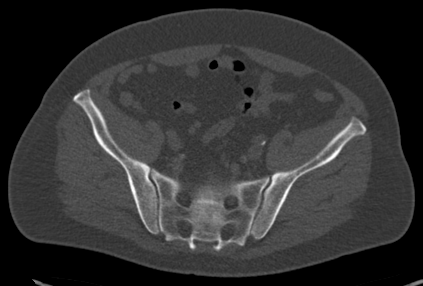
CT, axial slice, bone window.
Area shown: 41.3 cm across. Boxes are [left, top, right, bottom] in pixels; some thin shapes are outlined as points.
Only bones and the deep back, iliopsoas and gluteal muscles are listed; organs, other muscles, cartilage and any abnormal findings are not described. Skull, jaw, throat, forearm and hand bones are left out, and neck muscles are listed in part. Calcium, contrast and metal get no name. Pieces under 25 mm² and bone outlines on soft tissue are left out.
Pelvis.
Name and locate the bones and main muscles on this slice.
The left iliac bone is at outline 352,116 361,120 365,132 346,141 330,161 298,176 270,229 261,238 255,238 251,233 252,225 262,207 263,194 272,174 290,170 318,153 326,143 345,132. Right iliac bone: outline 83,90 90,93 113,138 150,168 148,178 153,183 157,199 157,227 153,232 141,221 125,168 101,147 91,120 74,101 75,94. Sacrum at [152, 171, 267, 250]. Right paraspinal muscles at [174, 240, 185, 247]. Left gluteus maximus: outline 335,208 348,211 347,219 338,226 273,252 254,253 286,223 310,219. Right gluteus maximus: outline 61,188 80,191 106,207 124,213 139,223 159,247 148,249 72,215 61,201. Left gluteus medius at [285, 146, 368, 215]. The right gluteus medius is at [57, 117, 131, 204]. Left gluteus minimus: outline 352,137 358,137 359,147 339,169 327,175 306,178 306,174 338,156. Right gluteus minimus: outline 74,108 84,114 100,147 119,165 120,175 112,172 81,141 72,118. Left iliopsoas muscle at [268, 114, 347, 170]. The right iliopsoas muscle is at [100, 100, 162, 161].